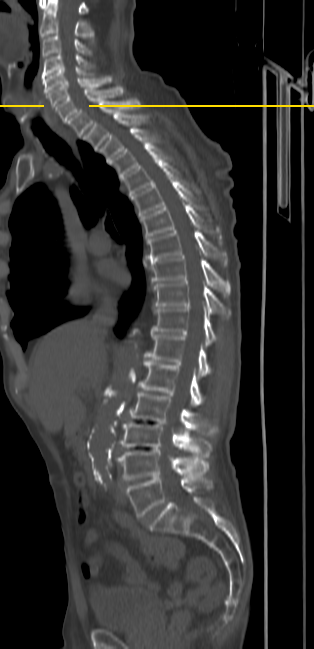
Sagittal CT along the spine; the yellow line, broken over the vertebra, marks the level of the next picture.
Level: C7.
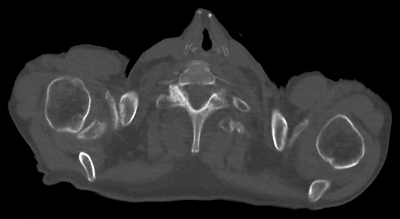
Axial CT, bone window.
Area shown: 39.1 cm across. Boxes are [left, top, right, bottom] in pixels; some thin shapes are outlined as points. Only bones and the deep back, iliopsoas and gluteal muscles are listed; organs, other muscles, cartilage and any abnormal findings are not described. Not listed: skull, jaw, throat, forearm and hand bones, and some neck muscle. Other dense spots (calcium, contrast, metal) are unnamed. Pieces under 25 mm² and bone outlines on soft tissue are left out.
[{"structure": "part of C6", "location": "[187, 60, 206, 65]"}, {"structure": "C7", "location": "[159, 68, 215, 95]"}, {"structure": "part of T1", "location": "outline 218,92 233,106 212,110 204,118 198,150 193,152 194,128 187,107 184,104 159,107 157,98 181,93 187,99 185,102 197,110"}, {"structure": "part of T2", "location": "[220, 118, 232, 132]"}, {"structure": "left clavicle", "location": "[272, 110, 288, 152]"}, {"structure": "right clavicle", "location": "[117, 92, 137, 126]"}, {"structure": "left humerus", "location": "[315, 114, 364, 169]"}, {"structure": "right humerus", "location": "[44, 76, 91, 135]"}, {"structure": "left scapula", "location": "[309, 178, 330, 200] and [286, 131, 298, 152]"}, {"structure": "right scapula", "location": "outline 107,95 117,103 120,128 92,139 73,136 86,124 104,120 109,115 111,102 and [78, 151, 95, 180]"}, {"structure": "left paraspinal muscles", "location": "[202, 122, 228, 158]"}, {"structure": "right paraspinal muscles", "location": "[162, 110, 188, 150]"}, {"structure": "left ribs", "location": "[232, 97, 249, 111] and [234, 121, 243, 131]"}]